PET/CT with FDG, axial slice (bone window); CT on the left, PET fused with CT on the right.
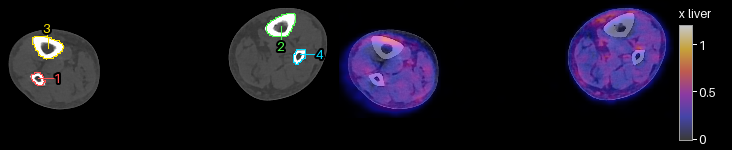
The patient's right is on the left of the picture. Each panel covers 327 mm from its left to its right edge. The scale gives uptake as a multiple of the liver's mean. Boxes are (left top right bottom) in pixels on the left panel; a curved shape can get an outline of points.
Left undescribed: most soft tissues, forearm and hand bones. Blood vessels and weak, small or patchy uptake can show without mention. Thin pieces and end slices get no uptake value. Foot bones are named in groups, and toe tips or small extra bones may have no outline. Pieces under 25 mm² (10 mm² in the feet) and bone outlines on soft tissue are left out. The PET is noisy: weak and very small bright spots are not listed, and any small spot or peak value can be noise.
Lower legs.
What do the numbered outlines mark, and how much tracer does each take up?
1: right fibula
2: left tibia, mean uptake 0.1 times the liver's
3: right tibia, mean uptake 0.3 times the liver's
4: left fibula